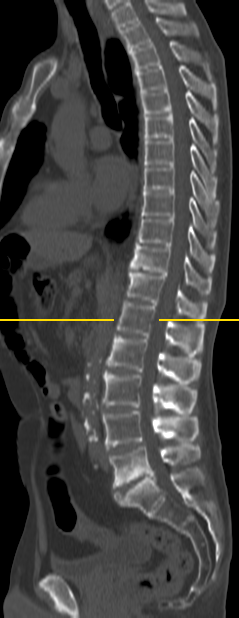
The yellow line on this side view shows where the following axial slice lies.
The line runs through the body of L1.
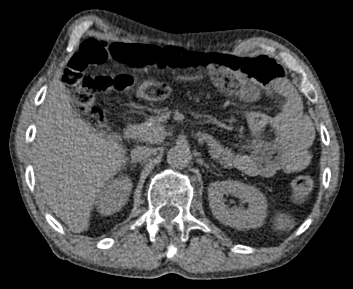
Axial CT, soft-tissue window.
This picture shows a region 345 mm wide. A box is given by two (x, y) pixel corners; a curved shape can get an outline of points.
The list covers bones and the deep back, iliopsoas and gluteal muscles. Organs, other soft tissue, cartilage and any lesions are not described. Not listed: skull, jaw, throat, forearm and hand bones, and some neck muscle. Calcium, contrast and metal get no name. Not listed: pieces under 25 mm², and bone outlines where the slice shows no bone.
| Structure | Location |
|---|---|
| part of T12 | (167, 247)-(174, 255) |
| L1 vertebra | outline (166, 170) (188, 178) (192, 188) (188, 212) (209, 231) (192, 227) (183, 240) (180, 224) (173, 220) (180, 214) (180, 208) (172, 203) (163, 204) (157, 210) (163, 220) (154, 227) (154, 240) (150, 240) (145, 218) (139, 226) (130, 227) (146, 217) (150, 182) |
| left 8th rib | (306, 85)-(316, 100) |
| left 9th rib | (321, 124)-(328, 144) |
| left 10th rib | (323, 168)-(329, 186) |
| left 11th rib | (297, 219)-(311, 234) |
| left 12th rib | (233, 245)-(252, 252) |
| right 8th rib | (35, 85)-(46, 103) |
| right 9th rib | (27, 124)-(34, 140) |
| right 10th rib | (26, 165)-(34, 189) |
| right 11th rib | (46, 215)-(62, 232) |
| right 12th rib | (98, 239)-(112, 247) |
| left deep back muscles | (180, 233)-(243, 269) |
| right deep back muscles | (101, 233)-(162, 266) |